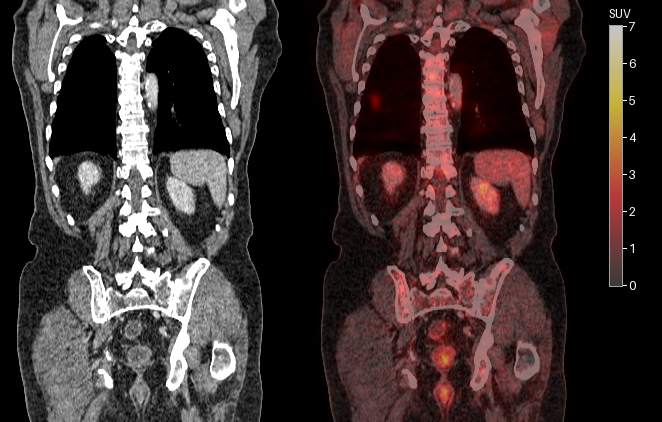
PET/CT with FDG, coronal view; CT on the left, PET fused with CT on the right.
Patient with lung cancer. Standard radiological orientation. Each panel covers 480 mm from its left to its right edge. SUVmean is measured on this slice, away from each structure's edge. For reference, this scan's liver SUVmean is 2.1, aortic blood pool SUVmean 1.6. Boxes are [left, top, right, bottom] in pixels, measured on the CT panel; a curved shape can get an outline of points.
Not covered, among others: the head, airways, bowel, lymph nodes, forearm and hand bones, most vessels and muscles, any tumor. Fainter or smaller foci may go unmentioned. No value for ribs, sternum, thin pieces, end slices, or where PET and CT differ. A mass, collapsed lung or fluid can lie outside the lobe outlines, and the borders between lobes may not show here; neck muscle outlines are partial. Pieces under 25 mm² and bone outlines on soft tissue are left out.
The plane lies in the back part of the trunk.
Outlined structures:
- Left kidney: [166, 178, 194, 213]; mean SUV 2.5, above the liver
- Right kidney: [77, 161, 98, 192]; mean SUV 2.0, similar to the liver
- Lower lobe of the left lung: [146, 47, 229, 157]; mean SUV 0.4, well below the liver
- Lower lobe of the right lung: [49, 56, 115, 157]; mean SUV 0.4, well below the liver
- Upper lobe of the left lung: [152, 28, 205, 59]; mean SUV 0.3, well below the liver
- Upper lobe of the right lung: [70, 36, 111, 61]; mean SUV 0.3, well below the liver
- Spleen: [170, 150, 225, 207]; mean SUV 1.8, similar to the liver
- Aorta: [145, 73, 158, 108]
- Left paraspinal muscles: [138, 0, 158, 23] and [145, 238, 170, 262]; mean SUV 1.1
- Right paraspinal muscles: [95, 212, 130, 273] and [110, 0, 129, 29]; mean SUV 0.6
- Left gluteus maximus: [215, 403, 226, 421] and [239, 343, 242, 348]
- Right gluteus maximus: [37, 306, 91, 421]; mean SUV 0.5
- Left gluteus medius: [196, 266, 239, 342]; mean SUV 0.7
- Right gluteus medius: [66, 270, 90, 316]; mean SUV 0.6
- Left gluteus minimus: [195, 332, 203, 338]
- Left iliac bone and ischium: outline 201,257 208,261 208,265 201,274 190,300 189,318 184,330 189,340 182,351 186,368 177,387 169,389 166,383 171,370 171,351 183,325 175,316 171,316 171,302 173,301 174,287 176,286 174,281 177,278 181,279 183,283 187,283 188,278 185,277 185,274 188,268; mean SUV 1.1
- Right iliac bone: [82, 264, 106, 322]; mean SUV 1.6
- Right ischium: [98, 369, 111, 387] and [106, 353, 109, 359]
- Sacrum: [105, 272, 173, 318] and [118, 279, 130, 288]; mean SUV 1.2
- Left femur: [210, 341, 234, 380]; mean SUV 0.5
- Left humerus: [229, 0, 245, 14]; mean SUV 0.5
- Left scapula: outline 220,8 228,9 234,19 233,29 236,38 236,70 239,79 239,91 233,108 231,106 233,93 232,71 224,38 219,28 210,23 217,9; mean SUV 0.9
- Right scapula: outline 57,4 62,6 68,19 75,21 77,17 81,17 81,20 76,23 64,23 59,28 50,58 50,70 53,73 53,80 50,82 48,62 52,43 59,27; mean SUV 0.8
- Vertebrae (parts of 17 levels): [133, 6, 137, 10] and [129, 17, 137, 25] and [112, 21, 116, 27] and [121, 21, 154, 37] and [116, 36, 126, 46] and [137, 38, 144, 46] and [120, 53, 140, 68] and [121, 69, 139, 83] and [121, 84, 140, 98] and [119, 99, 142, 113] and [121, 114, 145, 130] and [122, 129, 146, 145] and [122, 146, 148, 164] and [137, 165, 147, 179] and [122, 167, 128, 177] and [122, 186, 129, 198] and [141, 186, 150, 196] and [120, 201, 126, 215] and [127, 201, 158, 235] and [127, 206, 129, 213] and [119, 223, 125, 233] and [148, 223, 154, 233] and [162, 229, 166, 235] and [132, 236, 142, 250] and [132, 257, 144, 269] and [139, 268, 154, 282] and [117, 270, 134, 280]; mean SUV 1.7
- Right ribs: [92, 24, 97, 27] and [70, 36, 79, 42] and [105, 36, 114, 42] and [63, 47, 70, 55] and [115, 51, 120, 57] and [58, 64, 64, 74] and [54, 81, 60, 93] and [51, 101, 55, 113] and [46, 126, 50, 140] and [46, 158, 50, 170] and [116, 167, 120, 175] and [52, 186, 57, 196] and [68, 214, 73, 224]
- Left ribs: [154, 21, 165, 31] and [190, 30, 201, 38] and [145, 38, 150, 46] and [202, 41, 210, 50] and [140, 53, 144, 59] and [207, 53, 215, 61] and [211, 66, 217, 76] and [214, 83, 219, 95] and [218, 103, 224, 117] and [225, 128, 231, 143] and [229, 159, 233, 173] and [148, 169, 151, 175] and [229, 193, 233, 203] and [216, 225, 219, 230]
There is also increased uptake at [140, 356, 141, 361] (SUV up to 4.2 here), outside the named organs.